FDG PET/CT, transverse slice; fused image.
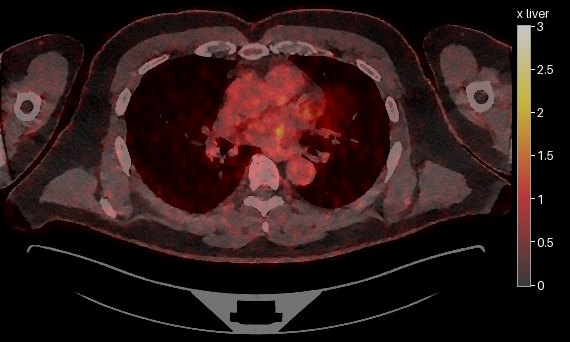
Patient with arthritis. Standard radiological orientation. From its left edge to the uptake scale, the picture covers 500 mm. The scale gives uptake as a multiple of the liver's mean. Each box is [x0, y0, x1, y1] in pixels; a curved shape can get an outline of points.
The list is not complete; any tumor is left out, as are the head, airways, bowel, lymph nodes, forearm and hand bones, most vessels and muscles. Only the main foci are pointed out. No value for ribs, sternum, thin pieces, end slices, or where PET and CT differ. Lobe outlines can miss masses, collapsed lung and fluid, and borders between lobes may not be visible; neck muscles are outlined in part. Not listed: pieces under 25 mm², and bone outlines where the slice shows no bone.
Thoracic level.
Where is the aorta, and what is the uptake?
At [230, 77, 268, 116] and [285, 159, 315, 185]; mean uptake 0.9 times the liver's.
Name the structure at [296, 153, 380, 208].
Left lower lobe, mean uptake 0.2 times the liver's.
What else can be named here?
Main pulmonary artery: [266, 69, 300, 103]; mean uptake 0.9 times the liver's
Right scapula: [103, 202, 111, 213]
Right deep back muscles: [220, 208, 259, 234]; mean uptake 0.3 times the liver's
Vertebrae (parts of two levels): [249, 157, 280, 188] and [245, 197, 283, 216] and [262, 223, 268, 231]; mean uptake 0.6 times the liver's
Sternum: [239, 43, 268, 59]
Left humerus: [467, 80, 495, 112]; mean uptake 0.2 times the liver's
Right lower lobe: [140, 145, 258, 213]; mean uptake 0.3 times the liver's
Left upper lobe: [292, 54, 389, 170]; mean uptake 0.3 times the liver's
Right upper lobe: [163, 54, 237, 92]; mean uptake 0.2 times the liver's
Left atrium: [249, 121, 288, 142]; mean uptake 0.9 times the liver's
Right middle lobe: [126, 64, 223, 170]; mean uptake 0.2 times the liver's
Right ribs: [138, 55, 168, 73] and [115, 89, 130, 114] and [115, 137, 130, 174]
Left ribs: [357, 60, 379, 80] and [386, 98, 397, 120] and [385, 143, 400, 182]
Right humerus: [14, 91, 40, 121]; mean uptake 0.2 times the liver's
Left deep back muscles: [269, 208, 310, 236]; mean uptake 0.3 times the liver's